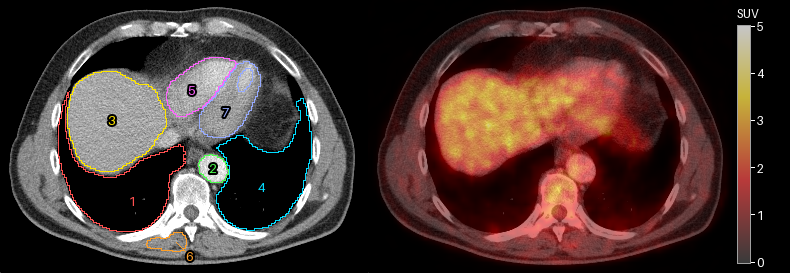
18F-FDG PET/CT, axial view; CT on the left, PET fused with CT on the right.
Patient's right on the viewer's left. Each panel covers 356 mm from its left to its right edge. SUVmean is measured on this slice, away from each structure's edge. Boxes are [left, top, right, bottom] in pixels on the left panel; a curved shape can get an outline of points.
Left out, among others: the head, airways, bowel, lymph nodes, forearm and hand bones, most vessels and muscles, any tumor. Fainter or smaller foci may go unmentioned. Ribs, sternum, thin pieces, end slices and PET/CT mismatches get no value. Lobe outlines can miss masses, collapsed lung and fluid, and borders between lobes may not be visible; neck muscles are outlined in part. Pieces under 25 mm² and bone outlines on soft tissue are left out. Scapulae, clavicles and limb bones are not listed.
Lower chest and upper abdomen.
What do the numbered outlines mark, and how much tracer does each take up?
1: right lower lobe, SUVmean 0.5
2: aorta, SUVmean 2.0
3: liver, SUVmean 2.7
4: left lower lobe, SUVmean 0.5
5: right ventricle, SUVmean 2.2
6: right deep back muscles, SUVmean 1.0
7: myocardium, SUVmean 2.1
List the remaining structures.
Right middle lobe: outline 158,37 162,40 143,55 140,65 106,66 73,80 76,72 104,47 130,38; SUVmean 0.2
Left upper lobe: [290, 80, 302, 100]
Left ventricle: [238, 69, 251, 90]
Inferior vena cava: [155, 129, 178, 148]; SUVmean 2.2
Left deep back muscles: [196, 229, 240, 251]; SUVmean 1.0
Sternum: [173, 28, 183, 36]
Vertebrae (parts of two levels): [161, 174, 215, 236] and [184, 226, 195, 239]; SUVmean 2.4
Right ribs: [69, 53, 88, 76] and [52, 104, 60, 126] and [51, 151, 58, 174] and [66, 197, 81, 219] and outline 169,203 174,212 160,231 141,239 121,238 149,228 164,214
Left ribs: [273, 49, 300, 76] and [307, 101, 317, 122] and [312, 139, 319, 161] and [295, 184, 309, 213] and outline 211,206 227,224 246,232 259,232 263,235 248,239 226,233 209,214